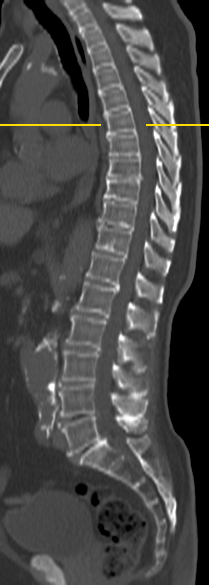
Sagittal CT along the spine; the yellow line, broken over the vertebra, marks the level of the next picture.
Level: T6.
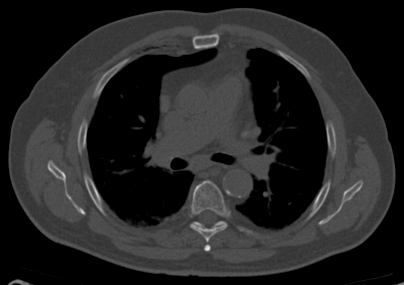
Axial CT, bone window.
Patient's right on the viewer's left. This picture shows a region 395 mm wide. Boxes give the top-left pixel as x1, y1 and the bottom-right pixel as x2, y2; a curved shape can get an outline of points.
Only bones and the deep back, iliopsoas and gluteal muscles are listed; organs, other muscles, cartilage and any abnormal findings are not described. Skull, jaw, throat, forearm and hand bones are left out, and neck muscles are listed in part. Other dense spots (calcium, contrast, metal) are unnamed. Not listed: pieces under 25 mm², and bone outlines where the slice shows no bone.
Structures:
Part of T5: x1=205 y1=245 x2=209 y2=250
T6: x1=191 y1=181 x2=226 y2=215 and x1=190 y1=224 x2=227 y2=240
Left rib 4: x1=279 y1=51 x2=310 y2=80
Left rib 5: x1=327 y1=122 x2=335 y2=158
Left rib 6: x1=305 y1=181 x2=329 y2=221
Right rib 4: x1=93 y1=59 x2=127 y2=97
Right rib 5: x1=77 y1=121 x2=85 y2=155
Right rib 6: x1=85 y1=176 x2=105 y2=215
Sternum: x1=192 y1=34 x2=218 y2=49
Left scapula: outline 358,181 362,182 360,189 345,201 329,220 319,224 321,220 338,208 344,191
Right scapula: outline 50,161 65,174 66,190 73,201 84,211 84,214 79,212 67,197 64,183 48,169 47,166
Left paraspinal muscles: x1=213 y1=231 x2=249 y2=252
Right paraspinal muscles: x1=163 y1=230 x2=202 y2=250